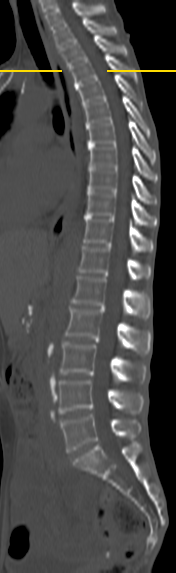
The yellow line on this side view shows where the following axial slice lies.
The slice is at T4.
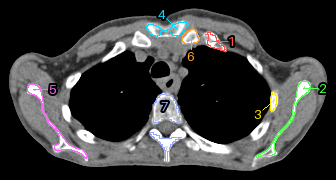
Transverse CT slice, soft-tissue window.
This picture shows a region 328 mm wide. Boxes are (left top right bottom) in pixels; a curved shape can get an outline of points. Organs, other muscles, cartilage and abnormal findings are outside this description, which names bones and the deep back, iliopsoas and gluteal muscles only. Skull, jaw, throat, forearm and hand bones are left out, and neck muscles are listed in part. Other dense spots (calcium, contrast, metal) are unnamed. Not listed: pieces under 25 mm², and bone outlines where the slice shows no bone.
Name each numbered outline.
1: left rib 1
2: left scapula
3: left rib 3
4: sternum
5: right scapula
6: left clavicle
7: T4
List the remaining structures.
Part of T5: (171 129 184 136) and (187 140 198 148) and (151 129 159 134)
Left rib 2: (248 57 261 73)
Left rib 4: (251 123 267 139)
Left rib 5: outline 184,125 201,138 223,145 227,148 227,151 217,152 201,148 187,133
Right rib 1: (102 43 124 61)
Right rib 2: (67 74 79 88)
Right rib 3: (63 106 70 121)
Right rib 4: (77 131 93 142)
Right clavicle: (131 31 150 46)
Left paraspinal muscles: (171 143 198 159)
Right paraspinal muscles: (136 142 163 159)